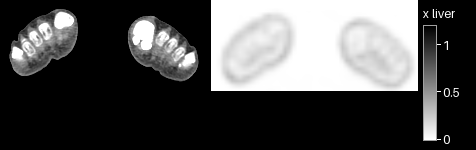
18F-FDG PET/CT, axial slice; left: CT; right: PET, darker meaning more uptake.
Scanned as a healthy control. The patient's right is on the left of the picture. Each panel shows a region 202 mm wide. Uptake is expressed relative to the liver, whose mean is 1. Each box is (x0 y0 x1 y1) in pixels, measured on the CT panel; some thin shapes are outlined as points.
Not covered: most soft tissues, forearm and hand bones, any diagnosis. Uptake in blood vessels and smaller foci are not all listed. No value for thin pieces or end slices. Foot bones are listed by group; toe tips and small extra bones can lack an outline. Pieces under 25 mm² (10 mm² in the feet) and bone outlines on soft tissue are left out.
Ankle or foot level.
Structures:
- Left metatarsal bones: (133 20 153 48) and outline 161,31 173,38 176,45 183,49 183,54 189,54 193,57 193,61 183,65 183,56 176,58 175,50 169,49 166,42 159,44 156,37; mean uptake 0.1 times the liver's
- Right metatarsal bones: outline 43,22 47,23 51,30 49,37 42,38 34,45 30,54 23,52 20,60 14,58 13,53 22,49 23,42 29,37 30,32 36,30 and (54 14 72 38); mean uptake 0.1 times the liver's
- Right toe bones: (13 47 18 52) and (58 13 66 14)